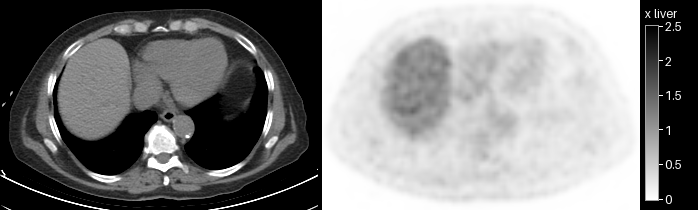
[18F]FDG PET/CT, axial slice; CT on the left, PET in inverted gray scale on the right.
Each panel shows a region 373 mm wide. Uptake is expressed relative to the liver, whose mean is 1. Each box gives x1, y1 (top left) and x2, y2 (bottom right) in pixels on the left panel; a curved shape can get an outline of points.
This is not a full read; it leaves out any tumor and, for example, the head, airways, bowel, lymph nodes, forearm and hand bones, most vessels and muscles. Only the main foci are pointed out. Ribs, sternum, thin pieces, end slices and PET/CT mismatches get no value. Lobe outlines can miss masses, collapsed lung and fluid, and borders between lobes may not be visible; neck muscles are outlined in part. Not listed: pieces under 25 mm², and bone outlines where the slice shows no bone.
Level of the lung bases and upper abdomen.
The liver is at x1=58 y1=39 x2=130 y2=142 and x1=57 y1=126 x2=65 y2=143, mean uptake on this slice 1.1 times the whole liver's mean. Left lower lobe, x1=186 y1=68 x2=267 y2=168, mean uptake 0.3 times the liver's. Right lower lobe outline 55,106 59,121 75,138 74,141 91,148 112,135 129,115 130,119 148,112 154,113 156,117 140,126 146,131 143,146 134,162 122,171 105,175 88,168 69,148 56,123 and x1=54 y1=88 x2=55 y2=104: mean uptake 0.3 times the liver's. The myocardium is at outline 208,38 221,42 227,52 225,75 207,98 193,104 183,103 172,92 171,78 190,53, mean uptake 0.4 times the liver's. Right atrium, x1=132 y1=60 x2=160 y2=96, mean uptake 0.7 times the liver's. The left ventricle is at x1=181 y1=44 x2=222 y2=94, mean uptake 0.6 times the liver's. Right ventricle, x1=145 y1=39 x2=203 y2=79, mean uptake 0.6 times the liver's. Aorta x1=173 y1=115 x2=194 y2=137: mean uptake 0.7 times the liver's. Inferior vena cava at x1=133 y1=90 x2=158 y2=109. Left deep back muscles x1=169 y1=170 x2=202 y2=184: mean uptake 0.3 times the liver's. Right deep back muscles x1=124 y1=170 x2=160 y2=187: mean uptake 0.4 times the liver's. The left scapula is at x1=266 y1=137 x2=276 y2=147. Right scapula: x1=45 y1=140 x2=55 y2=151. Vertebrae (parts of two levels) at x1=148 y1=130 x2=176 y2=154 and x1=148 y1=158 x2=187 y2=172 and x1=164 y1=176 x2=167 y2=184. Right ribs at x1=63 y1=41 x2=80 y2=58 and x1=48 y1=75 x2=55 y2=95 and x1=50 y1=118 x2=60 y2=142 and x1=90 y1=173 x2=120 y2=181. Left ribs at x1=236 y1=34 x2=256 y2=54 and x1=265 y1=72 x2=273 y2=91 and x1=263 y1=113 x2=271 y2=136 and x1=208 y1=164 x2=240 y2=176.